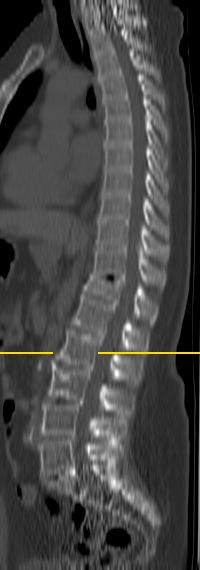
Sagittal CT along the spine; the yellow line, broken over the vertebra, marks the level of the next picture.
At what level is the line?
The line crosses the L2 vertebral body.
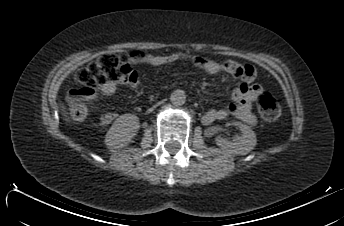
Transverse CT slice, soft-tissue window.
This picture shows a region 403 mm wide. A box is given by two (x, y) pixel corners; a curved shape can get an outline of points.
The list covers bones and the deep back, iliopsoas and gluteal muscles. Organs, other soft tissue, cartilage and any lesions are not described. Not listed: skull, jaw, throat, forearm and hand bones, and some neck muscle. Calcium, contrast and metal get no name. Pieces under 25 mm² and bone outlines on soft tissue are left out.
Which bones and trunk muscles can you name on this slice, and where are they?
Structures:
Part of L1: (168, 175)-(173, 184) and (178, 158)-(182, 165) and (161, 158)-(166, 163)
L2: (143, 109)-(201, 165)
Left paraspinal muscles: (177, 157)-(227, 185)
Right paraspinal muscles: (118, 159)-(166, 183)
Left psoas muscle: (192, 128)-(203, 148)
Right psoas muscle: (143, 127)-(152, 147)
Right rib: (92, 155)-(103, 161)
Left rib: (245, 156)-(252, 160)